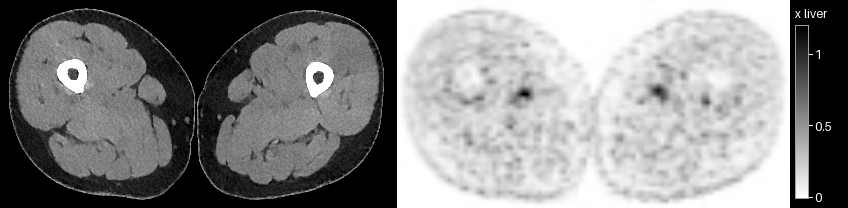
PET/CT with FDG, transverse slice; left: CT; right: PET, darker meaning more uptake.
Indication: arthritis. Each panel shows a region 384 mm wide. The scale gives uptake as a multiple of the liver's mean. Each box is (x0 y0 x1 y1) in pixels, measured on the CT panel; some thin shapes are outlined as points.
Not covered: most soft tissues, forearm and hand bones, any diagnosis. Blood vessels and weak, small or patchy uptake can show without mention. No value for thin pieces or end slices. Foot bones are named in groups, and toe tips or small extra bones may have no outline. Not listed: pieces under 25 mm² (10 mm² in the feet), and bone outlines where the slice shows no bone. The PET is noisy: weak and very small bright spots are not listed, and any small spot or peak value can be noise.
Thighs.
The left femur is at (305 60 333 96), about 0.1 x liver. Right femur (56 57 88 92): about 0.1 x liver.